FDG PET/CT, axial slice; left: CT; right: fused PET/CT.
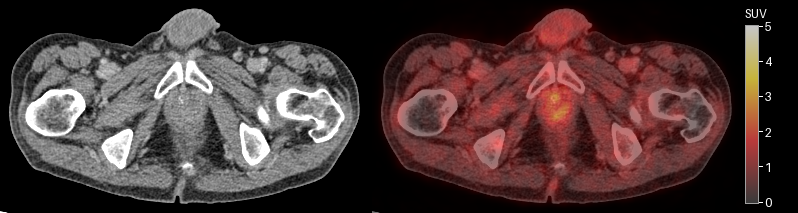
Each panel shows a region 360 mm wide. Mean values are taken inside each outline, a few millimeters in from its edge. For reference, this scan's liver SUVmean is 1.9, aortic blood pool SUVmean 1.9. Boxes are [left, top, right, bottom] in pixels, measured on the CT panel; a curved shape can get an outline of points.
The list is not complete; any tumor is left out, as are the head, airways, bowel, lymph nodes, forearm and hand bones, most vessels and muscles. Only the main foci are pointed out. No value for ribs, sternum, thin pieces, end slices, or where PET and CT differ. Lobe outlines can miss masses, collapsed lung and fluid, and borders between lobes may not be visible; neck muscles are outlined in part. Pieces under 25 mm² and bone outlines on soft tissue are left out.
Pelvic level.
On this slice:
- Left femoral artery: [261, 59, 266, 66]
- Left femoral vein: [250, 60, 255, 66]
- Left gluteus maximus: [201, 145, 328, 190]; SUVmean 0.7
- Right gluteus maximus: outline 32,137 80,148 118,170 145,165 160,167 168,181 164,186 156,187 99,180 45,160 32,146; SUVmean 0.8
- Left iliopsoas: [270, 67, 298, 84]; SUVmean 0.9
- Right iliopsoas: [73, 76, 92, 92]; SUVmean 1.1
- Left ischium: [239, 124, 269, 166]; SUVmean 1.1
- Left pubic bone: [185, 59, 212, 95]; SUVmean 1.2
- Right ischium: [102, 130, 132, 167]; SUVmean 1.0
- Right pubic bone: [155, 62, 181, 98]; SUVmean 1.3
- Coccyx or lowest sacrum: [182, 164, 192, 172]
- Left femur: [277, 88, 344, 141]; SUVmean 0.5
- Right femur: [26, 89, 85, 135]; SUVmean 0.5